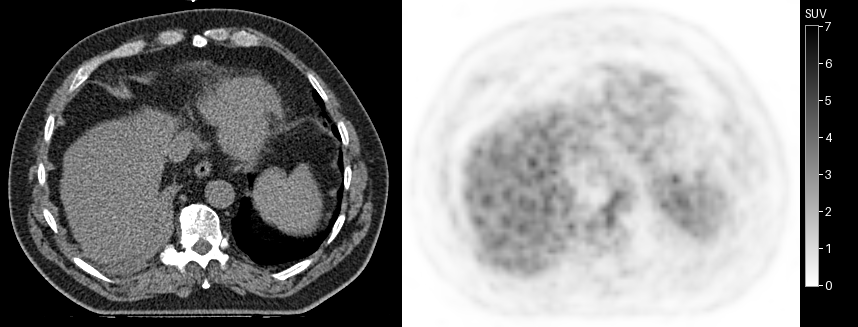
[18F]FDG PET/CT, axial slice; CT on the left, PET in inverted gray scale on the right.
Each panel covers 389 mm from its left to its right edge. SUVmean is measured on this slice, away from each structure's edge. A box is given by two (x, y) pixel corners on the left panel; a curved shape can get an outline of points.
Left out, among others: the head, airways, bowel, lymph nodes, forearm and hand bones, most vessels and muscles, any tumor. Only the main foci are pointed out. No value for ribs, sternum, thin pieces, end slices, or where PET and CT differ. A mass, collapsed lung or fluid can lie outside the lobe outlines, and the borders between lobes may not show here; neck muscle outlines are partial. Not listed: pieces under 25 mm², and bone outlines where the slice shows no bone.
Level of the lung bases and upper abdomen.
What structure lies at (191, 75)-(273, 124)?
Right ventricle, SUVmean 1.8, below the liver.
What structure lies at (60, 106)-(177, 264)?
Liver.
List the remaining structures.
Right deep back muscles: (145, 265)-(199, 291); SUVmean 0.7
Inferior vena cava: (165, 132)-(191, 161); SUVmean 2.4, similar to the liver
Spleen: (252, 163)-(322, 234)
Left ribs: (308, 74)-(325, 99) and (339, 122)-(347, 142) and (345, 166)-(350, 187) and (329, 215)-(344, 241) and (221, 239)-(227, 248) and (274, 260)-(310, 279)
Left upper lobe: (314, 91)-(322, 105)
Myocardium: (220, 91)-(282, 159); SUVmean 1.8, below the liver
Left deep back muscles: (209, 263)-(261, 288); SUVmean 0.7
Aorta: (205, 179)-(234, 208); SUVmean 2.6, similar to the liver
Right ribs: (71, 69)-(87, 88) and (45, 115)-(53, 139) and (38, 163)-(44, 182) and (43, 209)-(56, 231) and (74, 257)-(107, 279)
Vertebrae (parts of two levels): (171, 205)-(227, 270) and (203, 282)-(208, 287); SUVmean 2.3
Left lower lobe: outline (243, 199) (250, 203) (248, 224) (251, 230) (269, 242) (286, 245) (310, 242) (324, 234) (331, 225) (330, 230) (316, 250) (302, 258) (282, 264) (258, 264) (242, 250) (232, 233) (232, 219) (237, 216) and (332, 208)-(339, 222) and (339, 189)-(342, 198)